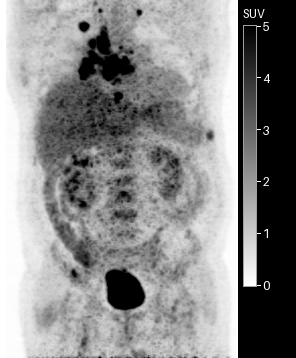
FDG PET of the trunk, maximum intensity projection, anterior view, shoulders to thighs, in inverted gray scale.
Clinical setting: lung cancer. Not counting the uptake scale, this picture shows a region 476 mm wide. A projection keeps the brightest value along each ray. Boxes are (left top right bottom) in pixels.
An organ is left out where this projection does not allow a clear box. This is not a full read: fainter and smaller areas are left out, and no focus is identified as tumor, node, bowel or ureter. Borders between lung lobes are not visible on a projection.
[{"structure": "heart", "location": "(101 57 189 106)", "uptake": "peak SUV 4.3 in this picture"}, {"structure": "liver", "location": "(32 74 158 174)", "uptake": "projected value about SUV 3.4"}, {"structure": "spleen", "location": "(139 98 207 151)", "uptake": "projected value about SUV 2.5"}, {"structure": "left kidney", "location": "(144 144 188 208)", "uptake": "peak SUV 4.8 in this picture"}, {"structure": "right kidney", "location": "(56 147 99 214)", "uptake": "peak above SUV 5, the top of the scale"}, {"structure": "urinary bladder", "location": "(104 269 145 312)", "uptake": "peak above SUV 5, the top of the scale"}]
Increased uptake in the chest covers (77 24 135 85) (peak above SUV 5, the top of the scale). Focal uptake in the lower chest or upper abdomen, near the midline, at (113 90 123 104): peak above SUV 5, the top of the scale. There is a focus of increased uptake in the lower neck or upper chest, left of the midline (peak above SUV 5, the top of the scale), at (135 8 141 16). There is a focus of increased uptake over the spine (peak above SUV 5, the top of the scale), at (116 190 131 202). Focal uptake over the right hip bone, at (70 269 77 277): peak above SUV 5, the top of the scale. Focal uptake over the spine, at (117 128 126 135): peak SUV 4.7 in this picture.
Further increased uptake at (79 259 89 267) and (120 268 126 272) (highest among them: peak above SUV 5, the top of the scale) lies outside the named organs, though on this projection it may overlap them.